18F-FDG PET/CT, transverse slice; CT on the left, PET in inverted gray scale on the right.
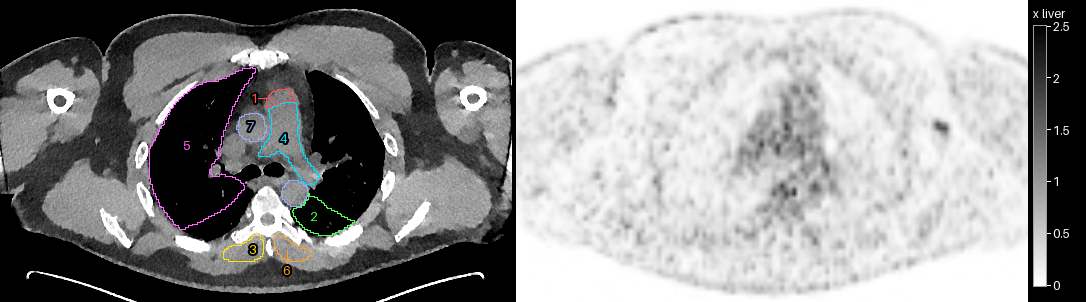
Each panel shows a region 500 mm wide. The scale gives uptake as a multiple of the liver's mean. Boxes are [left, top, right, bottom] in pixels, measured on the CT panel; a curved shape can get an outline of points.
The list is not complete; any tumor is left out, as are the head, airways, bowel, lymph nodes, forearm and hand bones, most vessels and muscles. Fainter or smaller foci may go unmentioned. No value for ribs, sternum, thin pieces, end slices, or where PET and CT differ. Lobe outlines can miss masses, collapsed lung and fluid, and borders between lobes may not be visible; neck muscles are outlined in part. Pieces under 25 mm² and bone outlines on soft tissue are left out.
Chest.
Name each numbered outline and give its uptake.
1: right ventricular outflow tract at its junction with the pulmonary artery
2: left lower lobe, mean uptake 0.3 times the liver's
3: right deep back muscles, mean uptake 0.4 times the liver's
4: pulmonary artery, mean uptake 0.9 times the liver's
5: right upper lobe, mean uptake 0.2 times the liver's
6: left deep back muscles, mean uptake 0.3 times the liver's
7: aorta, mean uptake 0.9 times the liver's
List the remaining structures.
Right lower lobe: outline 245,187 251,188 251,198 228,232 214,239 199,239 184,232 189,226 225,210; mean uptake 0.4 times the liver's
Left upper lobe: [308, 70, 384, 221]; mean uptake 0.3 times the liver's
Left humerus: [461, 85, 487, 110]; mean uptake 0.3 times the liver's
Right humerus: [46, 87, 72, 113]; mean uptake 0.3 times the liver's
Left scapula: outline 427,202 429,207 420,224 398,241 396,236 414,213
Right scapula: outline 101,210 115,220 129,240 128,247 121,244 107,230 101,218
Sternum: [247, 50, 278, 66]
Vertebrae (parts of two levels): outline 264,188 274,191 283,207 280,218 297,231 300,241 293,241 283,230 268,238 253,232 238,241 236,234 255,222 252,202 and [267, 243, 272, 255]; mean uptake 0.9 times the liver's
Right ribs: [157, 83, 193, 122] and [135, 143, 146, 167] and [137, 183, 153, 216] and [232, 231, 238, 239] and [177, 237, 210, 251]
Left ribs: [338, 75, 377, 117] and [385, 134, 396, 156] and [381, 172, 393, 199] and [283, 209, 292, 225] and [326, 226, 360, 245] and [295, 228, 311, 241]